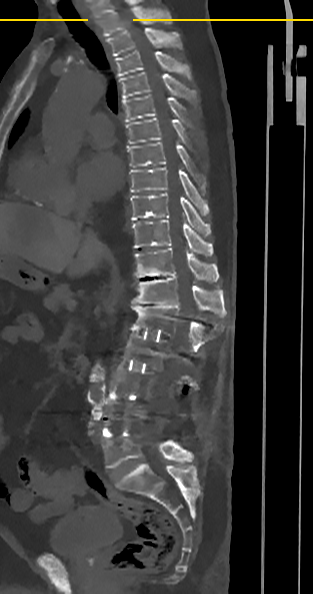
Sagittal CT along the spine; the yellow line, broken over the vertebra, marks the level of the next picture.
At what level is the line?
The slice is at T1.
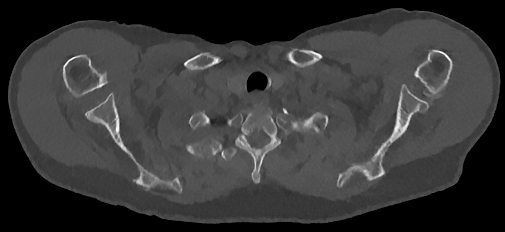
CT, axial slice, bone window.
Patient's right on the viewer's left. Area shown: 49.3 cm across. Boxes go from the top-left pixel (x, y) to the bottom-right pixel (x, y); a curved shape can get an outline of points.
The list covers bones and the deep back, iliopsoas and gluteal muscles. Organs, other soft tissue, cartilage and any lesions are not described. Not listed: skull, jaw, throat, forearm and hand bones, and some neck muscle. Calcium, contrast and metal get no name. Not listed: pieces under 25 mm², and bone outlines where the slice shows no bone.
Structures:
- T1: (242, 110) to (276, 136) and outline (274, 139) (279, 140) (279, 145) (265, 154) (259, 166) (259, 182) (254, 182) (252, 176) (255, 170) (254, 160) (250, 153) (240, 149) (238, 145) (242, 143) (250, 146) (252, 150) (259, 151)
- Part of T2: (222, 136) to (247, 159)
- Left rib 1: (277, 111) to (329, 134)
- Right rib 1: (188, 111) to (211, 128) and (228, 115) to (241, 124)
- Right rib 2: (185, 141) to (223, 156)
- Left clavicle: (280, 48) to (319, 69)
- Right clavicle: (186, 51) to (230, 69)
- Left humerus: (417, 48) to (453, 99)
- Right humerus: (62, 54) to (104, 96)
- Left scapula: outline (404, 84) (428, 97) (428, 109) (415, 113) (405, 132) (391, 143) (380, 163) (382, 173) (376, 179) (368, 182) (357, 179) (338, 187) (341, 174) (367, 163) (391, 138) (397, 127) (398, 102)
- Right scapula: outline (109, 93) (115, 100) (119, 138) (125, 149) (160, 180) (176, 179) (179, 192) (149, 190) (139, 184) (142, 176) (136, 163) (101, 124) (86, 118) (86, 108)
- Left paraspinal muscles: (264, 151) to (293, 179)
- Right paraspinal muscles: (219, 152) to (252, 181)